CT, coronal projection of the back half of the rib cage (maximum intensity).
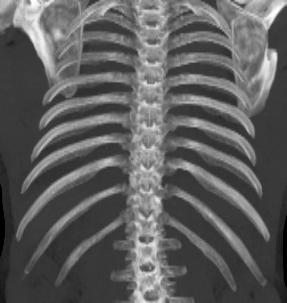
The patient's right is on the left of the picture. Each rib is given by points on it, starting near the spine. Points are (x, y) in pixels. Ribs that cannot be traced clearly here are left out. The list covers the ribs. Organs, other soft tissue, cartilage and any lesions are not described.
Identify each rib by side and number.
Right rib 2: (121, 9) (98, 2)
Right rib 3: (122, 20) (101, 19)
Right rib 4: (122, 40) (101, 35)
Right rib 5: (121, 57) (101, 57) (81, 59)
Right rib 6: (120, 77) (99, 77) (79, 81)
Right rib 7: (119, 97) (98, 99) (77, 104)
Right rib 8: (118, 117) (97, 120) (76, 126)
Right rib 9: (118, 138) (97, 142) (75, 150)
Right rib 10: (117, 159) (95, 167) (74, 178)
Right rib 11: (116, 189) (94, 198) (73, 213)
Right rib 12: (115, 224) (95, 238) (75, 254)
Left rib 2: (200, 2)
Left rib 3: (180, 22) (223, 28)
Left rib 4: (180, 39) (201, 35) (222, 40)
Left rib 5: (180, 59) (201, 58) (221, 61)
Left rib 6: (178, 79) (199, 79) (220, 83)
Left rib 7: (177, 99) (198, 100) (219, 107)
Left rib 8: (177, 120) (197, 122) (218, 133)
Left rib 9: (176, 141) (196, 146) (217, 158)
Left rib 10: (175, 163) (195, 171) (216, 185)
Left rib 11: (174, 190) (195, 201) (215, 221)
Left rib 12: (173, 222) (195, 239) (218, 260)